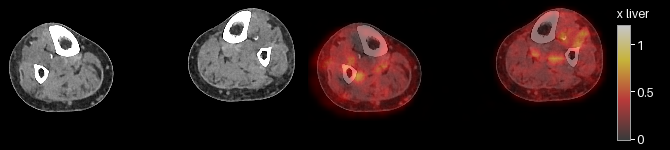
PET/CT with FDG, axial view; CT on the left, PET fused with CT on the right.
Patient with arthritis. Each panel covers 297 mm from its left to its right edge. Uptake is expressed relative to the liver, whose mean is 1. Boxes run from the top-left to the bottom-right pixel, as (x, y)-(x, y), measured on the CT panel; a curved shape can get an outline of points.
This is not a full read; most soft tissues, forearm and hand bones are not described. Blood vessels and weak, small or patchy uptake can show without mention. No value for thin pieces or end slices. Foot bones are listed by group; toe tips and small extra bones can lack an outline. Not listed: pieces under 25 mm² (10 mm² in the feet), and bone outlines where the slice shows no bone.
The slice passes through the lower legs.
The left fibula is at (258, 46)-(271, 65). The right fibula is at (34, 63)-(48, 82). Left tibia, (223, 10)-(251, 44), mean uptake 0.1 times the liver's. Right tibia, (49, 25)-(79, 56), mean uptake 0.2 times the liver's.